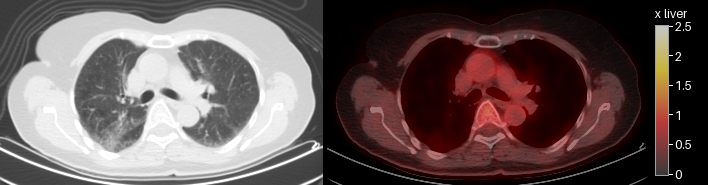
[18F]FDG PET/CT, axial view (lung window); left: CT; right: fused PET/CT.
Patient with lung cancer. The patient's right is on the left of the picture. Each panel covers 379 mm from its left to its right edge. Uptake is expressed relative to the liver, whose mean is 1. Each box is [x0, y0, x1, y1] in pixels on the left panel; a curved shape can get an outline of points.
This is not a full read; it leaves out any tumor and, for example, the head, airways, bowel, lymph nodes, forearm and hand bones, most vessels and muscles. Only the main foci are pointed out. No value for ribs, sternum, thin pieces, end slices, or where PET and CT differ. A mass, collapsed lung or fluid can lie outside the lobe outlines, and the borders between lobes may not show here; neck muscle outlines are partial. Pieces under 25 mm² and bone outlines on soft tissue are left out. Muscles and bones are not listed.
Chest.
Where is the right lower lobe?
Outline 145,118 142,132 133,144 118,151 103,148.
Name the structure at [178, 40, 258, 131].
Left upper lobe, mean uptake 0.2 times the liver's.
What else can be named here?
Left lower lobe: [182, 114, 239, 148]; mean uptake 0.3 times the liver's
Aorta: [140, 54, 166, 81] and [177, 104, 198, 126]; mean uptake 0.7 times the liver's
Pulmonary artery: [171, 68, 206, 108]; mean uptake 0.7 times the liver's
Right upper lobe: [75, 38, 147, 146]; mean uptake 0.2 times the liver's